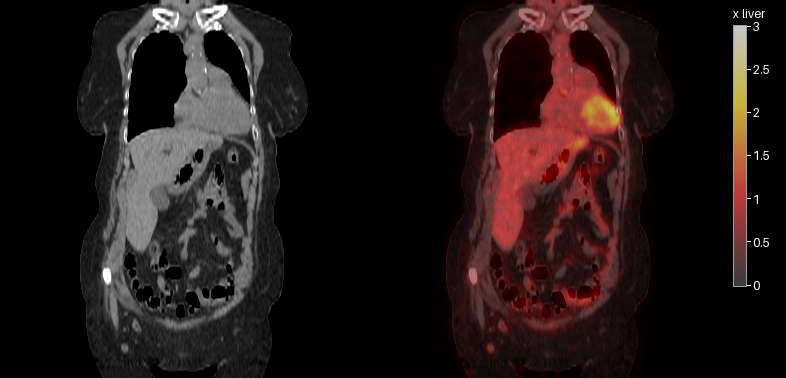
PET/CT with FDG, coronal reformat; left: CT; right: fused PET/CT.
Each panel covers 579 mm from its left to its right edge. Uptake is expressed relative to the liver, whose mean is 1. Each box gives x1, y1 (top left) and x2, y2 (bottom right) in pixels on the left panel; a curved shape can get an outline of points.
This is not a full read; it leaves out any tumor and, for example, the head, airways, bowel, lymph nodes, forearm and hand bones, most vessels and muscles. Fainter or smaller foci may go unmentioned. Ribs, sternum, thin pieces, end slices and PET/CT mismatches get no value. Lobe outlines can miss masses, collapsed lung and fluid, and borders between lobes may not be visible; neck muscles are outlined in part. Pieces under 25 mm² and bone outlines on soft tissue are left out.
The plane lies in the front part of the trunk.
| Structure | Location | Uptake |
|---|---|---|
| gallbladder | x1=151 y1=184 x2=168 y2=208 | about 0.5 x liver |
| liver | outline 152,128 197,128 198,131 204,131 205,134 214,134 215,137 220,137 220,140 204,140 203,143 198,143 197,146 190,150 184,165 177,169 170,183 158,183 157,186 151,187 150,199 157,209 157,221 147,246 142,252 138,252 137,249 131,246 126,236 128,191 131,190 132,184 138,177 137,169 133,165 130,144 133,137 138,137 144,131 151,131 | mean uptake on this slice 1.0 times the whole liver's mean |
| lower lobe of the right lung | outline 149,122 158,122 160,127 146,127 145,130 139,130 134,136 130,136 128,140 128,128 136,128 137,125 148,125 | - |
| middle lobe of the right lung | x1=128 y1=87 x2=181 y2=127 | about 0.1 x liver |
| upper lobe of the left lung | x1=204 y1=31 x2=248 y2=99 | about 0.2 x liver |
| upper lobe of the right lung | x1=130 y1=31 x2=185 y2=93 | about 0.2 x liver |
| stomach with its contents | x1=169 y1=141 x2=222 y2=193 | about 0.9 x liver |
| heart muscle | x1=214 y1=97 x2=250 y2=133 | about 1.7 x liver |
| right atrium | x1=173 y1=84 x2=197 y2=124 | about 0.9 x liver |
| left ventricle | x1=228 y1=106 x2=244 y2=130 | - |
| right ventricle | x1=191 y1=81 x2=235 y2=133 | about 0.9 x liver |
| aorta | x1=185 y1=47 x2=206 y2=90 | about 0.8 x liver |
| portal or splenic vein | x1=165 y1=147 x2=170 y2=149 | - |
| pulmonary artery | x1=208 y1=69 x2=227 y2=80 | about 0.8 x liver |
| right iliac bone | x1=103 y1=269 x2=110 y2=283 | - |
| left clavicle | x1=196 y1=6 x2=225 y2=27 | about 0.6 x liver |
| right clavicle | x1=153 y1=9 x2=178 y2=27 | about 0.5 x liver |
| right ribs | x1=139 y1=37 x2=146 y2=43 and x1=132 y1=50 x2=135 y2=58 and x1=128 y1=72 x2=130 y2=80 and x1=125 y1=91 x2=128 y2=99 and x1=124 y1=109 x2=127 y2=115 and x1=124 y1=128 x2=127 y2=143 | - |
| left ribs | x1=215 y1=22 x2=220 y2=30 and x1=229 y1=34 x2=233 y2=40 and x1=240 y1=50 x2=242 y2=55 and x1=245 y1=66 x2=249 y2=74 and x1=250 y1=87 x2=252 y2=96 and x1=251 y1=106 x2=254 y2=115 and x1=252 y1=125 x2=257 y2=136 | - |